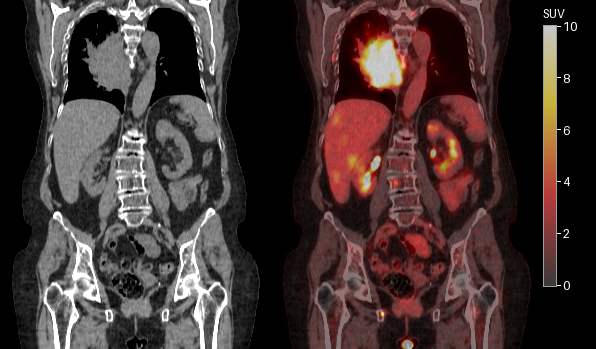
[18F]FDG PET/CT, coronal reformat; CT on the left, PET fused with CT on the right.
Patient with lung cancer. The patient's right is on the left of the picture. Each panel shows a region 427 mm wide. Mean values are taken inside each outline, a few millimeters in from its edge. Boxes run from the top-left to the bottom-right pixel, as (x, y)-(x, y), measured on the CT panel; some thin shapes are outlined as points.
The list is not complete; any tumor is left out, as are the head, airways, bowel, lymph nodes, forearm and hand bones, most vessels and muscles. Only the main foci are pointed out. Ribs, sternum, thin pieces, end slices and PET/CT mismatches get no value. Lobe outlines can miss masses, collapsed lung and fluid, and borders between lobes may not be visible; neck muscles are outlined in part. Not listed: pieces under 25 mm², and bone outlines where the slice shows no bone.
The plane lies in the back part of the trunk.
On this slice:
Right adrenal gland: (113, 128)-(115, 134)
Left kidney: (155, 119)-(191, 178); SUVmean about 3.7
Right kidney: (79, 147)-(109, 197); SUVmean about 4.7
Liver: (53, 100)-(118, 202); SUVmean about 3.2
Left lower lobe: (150, 46)-(204, 102); SUVmean about 0.8
Right lower lobe: (63, 61)-(123, 111); SUVmean about 0.7
Left upper lobe: (147, 9)-(195, 50); SUVmean about 0.6
Right upper lobe: (68, 11)-(115, 62); SUVmean about 1.1
Spleen: (169, 95)-(215, 141); SUVmean about 2.3
Aorta: (131, 32)-(159, 117); SUVmean about 2.4
Left iliac artery: outline (157, 223) (160, 224) (163, 228) (165, 228) (168, 234) (172, 237) (172, 245) (164, 233) (158, 229) (156, 225)
Left iliac vein: (143, 217)-(154, 229) and (166, 242)-(171, 248)
Right iliac vein: outline (113, 223) (119, 223) (120, 227) (115, 227) (111, 230) (106, 240) (106, 243) (102, 246) (105, 233)
Left deep back muscles: (137, 0)-(150, 6)
Right deep back muscles: (110, 0)-(125, 8)
Left gluteus medius: (201, 216)-(229, 280); SUVmean about 0.9
Right gluteus medius: (39, 219)-(64, 287); SUVmean about 0.8
Left gluteus minimus: (194, 240)-(208, 280); SUVmean about 0.9
Right gluteus minimus: (58, 239)-(75, 281); SUVmean about 0.9
Left psoas: (145, 154)-(167, 223); SUVmean about 0.9
Left iliacus: (178, 217)-(200, 245); SUVmean about 0.6
Right psoas: (99, 160)-(115, 229); SUVmean about 0.9
Right iliopsoas: (68, 223)-(94, 246); SUVmean about 0.8
Left ilium and acetabulum: outline (208, 209) (214, 210) (214, 213) (200, 228) (193, 246) (193, 257) (199, 278) (197, 281) (190, 282) (189, 294) (174, 301) (174, 291) (180, 271) (180, 247) (195, 236); SUVmean about 1.1
Left inferior pubic (ischiopubic) ramus and ischium: (161, 309)-(168, 322)
Right ilium and acetabulum: outline (54, 212) (59, 212) (63, 222) (72, 231) (75, 238) (89, 247) (91, 267) (97, 284) (99, 301) (85, 297) (84, 291) (87, 288) (85, 282) (74, 280) (76, 244) (69, 233) (53, 218); SUVmean about 1.1
Right inferior pubic (ischiopubic) ramus and ischium: (105, 309)-(112, 322)
Left femur: (186, 279)-(226, 348); SUVmean about 0.9
Right femur: (44, 279)-(89, 348); SUVmean about 0.8
Left scapula: outline (190, 0) (210, 0) (208, 4) (208, 11) (211, 19) (212, 45) (214, 47) (214, 62) (212, 73) (210, 73) (210, 67) (213, 62) (213, 49) (211, 45) (211, 28) (208, 14) (203, 6) (200, 6) (199, 4) (190, 3)
Right scapula: outline (51, 4) (57, 5) (58, 7) (61, 7) (62, 9) (63, 7) (68, 7) (67, 11) (64, 11) (63, 13) (61, 13) (55, 19) (53, 25) (53, 38) (52, 39) (53, 53) (51, 56) (50, 66) (51, 67) (51, 73) (55, 81) (54, 85) (52, 85) (52, 77) (49, 66) (51, 53) (52, 52) (51, 39) (52, 38) (52, 25) (54, 20); SUVmean about 0.8
Vertebrae (parts of 12 levels): (128, 0)-(134, 4) and (124, 5)-(139, 13) and (115, 9)-(128, 20) and (135, 9)-(147, 20) and (124, 25)-(128, 27) and (124, 28)-(140, 39) and (126, 40)-(137, 52) and (128, 54)-(134, 60) and (127, 130)-(140, 136) and (119, 137)-(143, 153) and (116, 156)-(142, 173) and (117, 175)-(145, 192) and (119, 191)-(150, 211) and (119, 212)-(148, 225); SUVmean about 1.4
Right ribs: (79, 2)-(103, 17) and (108, 9)-(115, 15) and (67, 21)-(72, 31) and (64, 32)-(68, 41) and (62, 44)-(66, 50) and (61, 56)-(65, 62) and (63, 65)-(67, 74) and (63, 81)-(67, 92) and (57, 105)-(61, 117) and (48, 135)-(51, 145) and (47, 165)-(50, 171)
Left ribs: (162, 0)-(183, 10) and (148, 7)-(154, 13) and (188, 14)-(193, 20) and (194, 25)-(198, 32) and (196, 37)-(200, 43) and (197, 47)-(202, 57) and (198, 61)-(202, 71) and (200, 79)-(204, 92) and (207, 105)-(212, 117) and (219, 139)-(223, 150)
On PET there is increased uptake at (157, 125)-(161, 129), (158, 149)-(164, 157) and (168, 139)-(186, 173), in or next to the left kidney (highest among them: peak over SUV 10, where the scale ends). Increased uptake in or close to the right kidney lies at (77, 154)-(109, 192); peak over SUV 10, where the scale ends.
A focus of increased uptake lies in the region below the hip bones, near the midline, at (130, 340)-(141, 348); peak over SUV 10, where the scale ends. An area of increased uptake lies in the chest, right of the midline, next to the right lower lobe, covering (85, 35)-(134, 87); peak over SUV 10, where the scale ends.
There is increased uptake at (63, 116)-(67, 122) (peak SUV 5.4 in this picture).